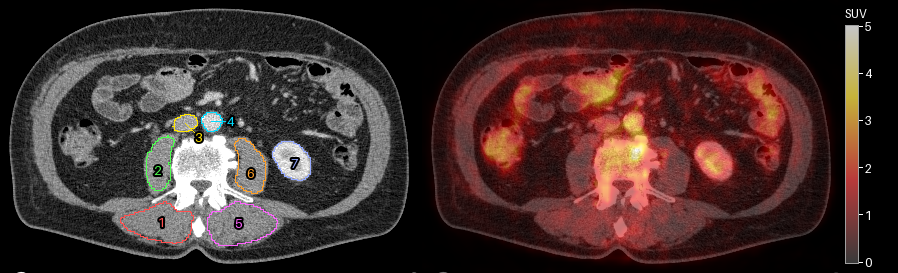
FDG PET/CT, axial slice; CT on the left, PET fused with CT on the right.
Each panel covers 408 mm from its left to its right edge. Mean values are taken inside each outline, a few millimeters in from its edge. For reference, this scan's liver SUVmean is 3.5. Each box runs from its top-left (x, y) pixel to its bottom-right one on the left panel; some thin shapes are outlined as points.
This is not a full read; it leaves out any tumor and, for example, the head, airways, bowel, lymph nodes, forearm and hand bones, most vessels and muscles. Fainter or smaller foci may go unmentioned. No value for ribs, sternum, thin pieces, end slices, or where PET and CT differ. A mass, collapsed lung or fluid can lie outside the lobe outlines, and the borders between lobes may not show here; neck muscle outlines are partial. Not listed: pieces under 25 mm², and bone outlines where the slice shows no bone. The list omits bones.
Abdominal level.
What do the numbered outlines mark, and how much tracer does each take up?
1: right paraspinal muscles, mean SUV 1.0
2: right psoas muscle, mean SUV 0.7
3: IVC, mean SUV 1.8, below the liver
4: aorta, mean SUV 3.0, similar to the liver
5: left paraspinal muscles, mean SUV 0.9
6: left psoas muscle, mean SUV 0.9
7: left kidney